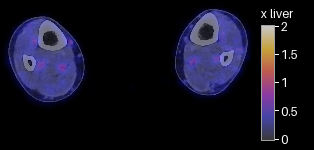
[18F]FDG PET/CT, axial view; fused image.
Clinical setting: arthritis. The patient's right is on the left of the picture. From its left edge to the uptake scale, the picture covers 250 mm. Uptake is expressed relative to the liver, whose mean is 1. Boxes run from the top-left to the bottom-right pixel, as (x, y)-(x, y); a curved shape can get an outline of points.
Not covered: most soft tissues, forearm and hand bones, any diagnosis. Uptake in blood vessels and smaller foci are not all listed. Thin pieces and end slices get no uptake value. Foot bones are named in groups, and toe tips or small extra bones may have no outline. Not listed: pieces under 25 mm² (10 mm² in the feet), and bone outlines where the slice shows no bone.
Lower legs.
| Structure | Location | Uptake |
|---|---|---|
| left fibula | (221, 49)-(234, 65) | - |
| right fibula | (23, 54)-(36, 71) | - |
| left tibia | (190, 13)-(218, 45) | mean uptake 0.1 times the liver's |
| right tibia | (38, 20)-(66, 51) | mean uptake 0.1 times the liver's |